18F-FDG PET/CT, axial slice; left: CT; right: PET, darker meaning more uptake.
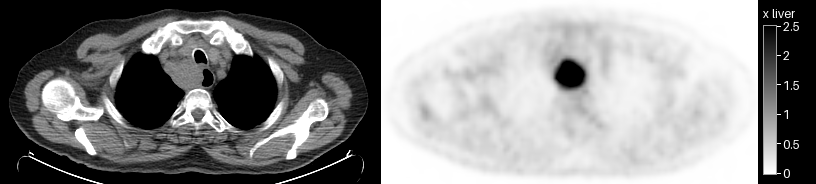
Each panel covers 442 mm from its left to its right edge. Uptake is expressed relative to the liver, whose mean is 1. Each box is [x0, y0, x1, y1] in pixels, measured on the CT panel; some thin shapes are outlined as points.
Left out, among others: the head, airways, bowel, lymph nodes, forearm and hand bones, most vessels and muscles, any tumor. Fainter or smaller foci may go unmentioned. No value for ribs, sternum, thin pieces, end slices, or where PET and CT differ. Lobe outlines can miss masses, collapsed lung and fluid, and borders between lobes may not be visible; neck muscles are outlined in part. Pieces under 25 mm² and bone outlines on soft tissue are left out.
Level of the thoracic inlet.
On this slice:
- Upper lobe of the left lung: [214, 56, 276, 128]; about 0.2 x liver
- Upper lobe of the right lung: [116, 54, 183, 128]; about 0.2 x liver
- Left lobe of the thyroid: [201, 46, 218, 62]
- Right lobe of the thyroid: [180, 43, 198, 55]
- Left paraspinal muscles: [201, 126, 224, 145]; about 0.4 x liver
- Right paraspinal muscles: [167, 124, 193, 144]; about 0.3 x liver
- Left clavicle: [211, 32, 225, 44]
- Right clavicle: [169, 33, 181, 44]
- Right humerus: [42, 79, 78, 117]; about 0.2 x liver
- Left scapula: outline 316,99 326,104 327,114 324,119 313,121 309,125 307,138 297,149 295,156 289,158 287,154 294,143 294,136 291,133 273,135 288,127; about 0.5 x liver
- Right scapula: outline 78,100 84,106 103,107 97,119 87,120 82,124 94,153 88,152 76,138 78,122 60,118; about 0.5 x liver
- Sternum: [168, 20, 220, 34]
- Vertebrae (parts of two levels): [184, 89, 211, 107] and [173, 107, 192, 126] and [202, 111, 222, 131]
- Right ribs: [143, 33, 159, 54] and [110, 64, 121, 86] and [107, 100, 121, 123] and [169, 103, 184, 120]
- Left ribs: [231, 32, 251, 55] and [269, 59, 282, 84] and [254, 103, 281, 131] and [212, 108, 243, 132]
There is a focus of increased uptake in the chest, near the midline, next to the upper lobe of the right lung and the spine (peak above the display maximum of 2.5 x liver), at [173, 58, 205, 89].